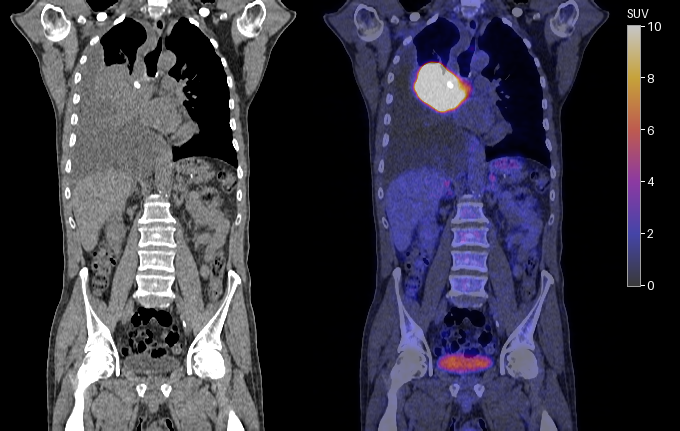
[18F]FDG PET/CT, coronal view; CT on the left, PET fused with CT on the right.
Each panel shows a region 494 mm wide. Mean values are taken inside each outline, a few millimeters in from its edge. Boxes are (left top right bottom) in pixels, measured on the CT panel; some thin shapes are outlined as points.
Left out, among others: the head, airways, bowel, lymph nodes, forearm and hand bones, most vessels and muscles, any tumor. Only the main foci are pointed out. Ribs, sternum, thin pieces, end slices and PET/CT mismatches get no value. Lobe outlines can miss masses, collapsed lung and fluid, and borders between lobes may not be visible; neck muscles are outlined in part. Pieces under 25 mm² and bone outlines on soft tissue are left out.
The plane lies in the middle of the trunk.
Left adrenal gland: (175 176 186 192). The right adrenal gland is at (129 180 138 194). The urinary bladder is at (123 356 179 372), peak SUV 6.5 in this picture. The right kidney is at (106 214 125 243), SUVmean 1.9, similar to the liver. Liver, (71 171 132 250), SUVmean 1.7. Left lower lobe (173 111 236 166): SUVmean 0.4, well below the liver. Left upper lobe (166 19 228 117): SUVmean 0.4, well below the liver. Right upper lobe (100 19 144 72): SUVmean 0.6, well below the liver. The pancreas is at (194 172 212 183). Stomach, (176 157 208 173), SUVmean 2.5, above the liver. Myocardium, (176 122 195 140), SUVmean 1.2, below the liver. The left atrium is at (139 99 179 130), SUVmean 1.1, below the liver. The aorta is at (154 144 172 192) and (158 52 175 68), SUVmean 1.5, similar to the liver. The left iliac artery is at (182 320 186 329). Left iliac vein at outline 176,292 181,298 184,310 190,322 189,334 186,334 184,331 187,324 176,306. Right iliac vein: (121 298 133 323). Portal and splenic vein: (188 180 193 183). Pulmonary artery, (161 77 175 89) and (141 86 152 95), SUVmean 1.1, below the liver. The left gluteus medius is at (232 287 247 353), SUVmean 0.6. Right gluteus medius (54 281 81 366): SUVmean 0.6. Left gluteus minimus (223 311 238 359): SUVmean 0.6. The right gluteus minimus is at outline 82,307 86,319 83,348 68,361 70,350 79,333 79,315, SUVmean 0.8. Left iliopsoas outline 178,227 193,260 203,306 217,302 224,296 223,303 212,318 208,319 196,333 192,329 192,324 178,288 178,277 176,276 178,244 175,237 and (217 384 226 400): SUVmean 0.8. Right iliopsoas, outline 134,223 137,232 137,243 132,284 128,290 127,299 113,325 107,327 89,303 86,287 96,300 104,304 108,303 111,297 112,279 117,271 119,260 124,252 129,232 and (84 392 89 400), SUVmean 0.8. The left ilium and acetabulum are at outline 229,270 232,270 240,277 240,282 236,285 229,300 222,327 219,330 219,349 216,351 206,349 195,359 192,359 190,364 191,372 188,374 188,350 196,335 200,333 208,323 208,320 213,318 224,303 228,289, SUVmean 1.3. Left pubic bone, (161 382 170 396), SUVmean 1.4. The right ilium and acetabulum are at outline 82,268 86,268 84,289 87,301 101,323 107,328 111,342 116,349 117,376 115,367 112,368 112,364 105,355 100,353 89,355 84,349 88,340 88,332 84,296 82,295 82,281 79,274, SUVmean 1.3. Right pubic bone at (136 384 146 396). Left clavicle: (199 7 208 16). The right clavicle is at (97 13 105 21). Left femur, (193 349 224 379) and (227 409 243 430), SUVmean 0.5. The right femur is at outline 92,350 102,350 106,354 110,354 113,364 111,374 106,378 103,376 95,379 85,388 81,412 83,430 65,430 68,418 75,406 75,384 73,380 76,378 85,354, SUVmean 0.6. Left humerus (237 0 265 36): SUVmean 0.8. The right humerus is at (41 4 69 40), SUVmean 0.7. Right scapula at (78 17 84 21). The vertebrae (parts of six levels) are at (147 0 170 6) and (148 7 163 16) and (139 202 175 222) and (138 227 175 246) and (138 251 174 271) and (133 275 174 297), SUVmean 2.1. Right ribs: (114 15 123 23) and (90 37 97 44) and (81 56 85 63) and (75 73 80 83) and (73 94 78 104) and (71 114 76 125) and (70 135 74 145) and (65 159 69 171) and (65 187 69 198) and (70 217 74 228). Left ribs: (189 19 197 25) and (211 39 216 48) and (220 58 226 66) and (227 77 231 87) and (228 99 233 110) and (229 120 235 130) and (232 139 238 149) and (238 167 241 177) and (237 189 240 200) and (235 214 240 224).
An area of increased uptake lies in the chest, right of the midline, next to the left atrium and the right upper lobe, covering (98 60 160 113); peak above SUV 10, the top of the scale. There is a focus of increased uptake in the chest, near the midline (peak SUV 2.9 in this picture), at (157 47 160 50).